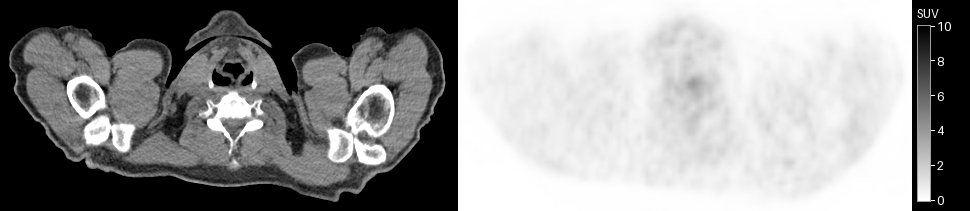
18F-FDG PET/CT, axial slice; left: CT; right: PET, darker meaning more uptake.
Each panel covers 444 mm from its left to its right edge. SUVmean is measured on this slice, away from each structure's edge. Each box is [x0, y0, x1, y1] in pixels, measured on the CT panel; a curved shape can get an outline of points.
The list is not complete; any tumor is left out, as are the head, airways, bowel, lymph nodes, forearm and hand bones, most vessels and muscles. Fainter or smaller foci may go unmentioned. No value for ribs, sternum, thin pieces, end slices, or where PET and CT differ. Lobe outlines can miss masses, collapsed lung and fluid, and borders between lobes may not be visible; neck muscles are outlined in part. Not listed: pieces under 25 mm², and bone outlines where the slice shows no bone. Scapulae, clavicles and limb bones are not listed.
The slice passes through the lower neck.
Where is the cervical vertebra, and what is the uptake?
At [200, 93, 263, 118] and outline 209,119 219,121 232,139 235,139 249,122 255,124 260,121 262,126 244,131 229,152 230,139 220,129 210,128 207,124; SUVmean 1.8.
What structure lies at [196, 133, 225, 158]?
Right deep back muscles (part), SUVmean 1.1.
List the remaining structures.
Left deep back muscles (part): [241, 132, 268, 160]; SUVmean 1.3